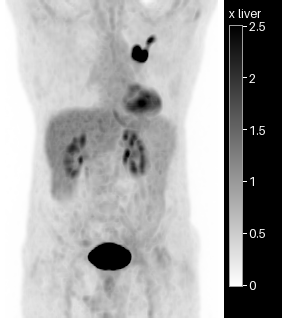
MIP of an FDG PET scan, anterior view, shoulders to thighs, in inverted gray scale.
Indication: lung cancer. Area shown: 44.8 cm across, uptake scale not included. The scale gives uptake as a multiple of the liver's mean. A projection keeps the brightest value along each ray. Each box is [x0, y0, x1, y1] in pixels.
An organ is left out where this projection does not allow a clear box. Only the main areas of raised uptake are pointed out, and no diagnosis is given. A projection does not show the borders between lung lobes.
From top to bottom:
Heart: [95, 74, 163, 118]; peak over 2.5 x liver, where the scale ends
Liver: [45, 104, 135, 198]; projected value about 1.1 x the liver's mean
Spleen: [129, 114, 175, 158]; projected value about 0.8 x the liver's mean
Left kidney: [118, 119, 153, 180]; peak over 2.5 x liver, where the scale ends
Right kidney: [56, 127, 91, 185]; peak uptake 2.3 times the liver's mean
Urinary bladder: [87, 242, 131, 270]; peak over 2.5 x liver, where the scale ends
An area of increased uptake lies in the left lung field, in or next to the left upper lobe, covering [130, 35, 154, 63]; peak over 2.5 x liver, where the scale ends.